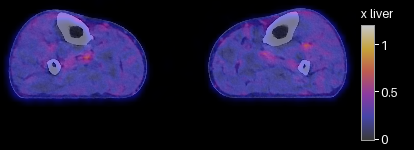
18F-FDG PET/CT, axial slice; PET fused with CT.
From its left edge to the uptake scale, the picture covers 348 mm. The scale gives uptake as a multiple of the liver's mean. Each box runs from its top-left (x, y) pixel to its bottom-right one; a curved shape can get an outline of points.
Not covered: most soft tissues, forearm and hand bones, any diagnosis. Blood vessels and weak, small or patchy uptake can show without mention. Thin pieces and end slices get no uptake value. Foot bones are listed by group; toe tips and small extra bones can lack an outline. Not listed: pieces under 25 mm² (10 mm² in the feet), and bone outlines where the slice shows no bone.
The slice passes through the lower legs.
Anatomy and uptake:
- Left fibula: (298, 60) to (309, 74)
- Right fibula: (48, 58) to (60, 73)
- Left tibia: (263, 11) to (299, 47); mean uptake 0.1 times the liver's
- Right tibia: (57, 12) to (91, 45); mean uptake 0.1 times the liver's